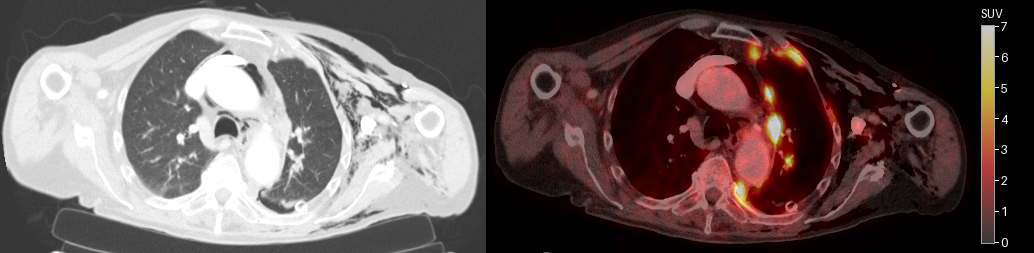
PET/CT with FDG, axial view (lung window); left: CT; right: fused PET/CT.
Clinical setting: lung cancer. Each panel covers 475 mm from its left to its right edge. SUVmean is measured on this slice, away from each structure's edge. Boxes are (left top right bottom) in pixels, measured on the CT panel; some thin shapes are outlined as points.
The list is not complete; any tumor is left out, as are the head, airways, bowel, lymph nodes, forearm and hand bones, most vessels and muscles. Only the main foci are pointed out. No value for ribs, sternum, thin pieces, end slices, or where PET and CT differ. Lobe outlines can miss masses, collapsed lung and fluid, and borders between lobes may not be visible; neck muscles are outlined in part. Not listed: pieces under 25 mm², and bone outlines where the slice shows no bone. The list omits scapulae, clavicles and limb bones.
The slice passes through the chest.
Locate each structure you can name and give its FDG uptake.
[{"structure": "left lower lobe", "location": "(258 193 291 212)"}, {"structure": "right lower lobe", "location": "outline 200,176 199,186 191,192 174,198 158,195 167,188 191,184"}, {"structure": "left upper lobe", "location": "(258 58 342 209)", "uptake": "SUVmean 0.6 outside the focus"}, {"structure": "right upper lobe", "location": "(121 30 222 193)", "uptake": "SUVmean 0.6"}, {"structure": "aorta", "location": "(208 68 259 110) and (244 134 279 184)", "uptake": "SUVmean 1.7"}, {"structure": "left deep back muscles", "location": "(224 213 254 230)", "uptake": "SUVmean 0.9"}, {"structure": "right deep back muscles", "location": "(184 210 214 227)", "uptake": "SUVmean 1.0"}, {"structure": "sternum", "location": "(223 23 268 43)"}, {"structure": "vertebrae (parts of two levels)", "location": "(208 156 242 187) and outline 211,184 220,185 214,190 216,207 209,206 194,213 184,213 183,208 208,195 and outline 231,188 236,191 239,203 253,214 256,221 248,221 236,210 226,206 226,202 232,195 and (215 213 222 233)", "uptake": "SUVmean 1.7"}, {"structure": "right ribs", "location": "(118 88 126 110) and (114 131 122 150) and (121 167 134 181) and outline 205,172 206,191 186,206 163,209 147,203 151,197 173,200 192,194 201,186"}, {"structure": "left ribs", "location": "(343 122 350 141) and (341 154 350 167) and (328 179 339 195) and outline 243,185 245,194 266,213 280,216 306,213 307,220 296,224 275,224 258,219 240,198"}]
A focus of increased uptake lies in the chest, left of the midline, next to the left upper lobe, at (274 111 295 149); peak above SUV 7, the top of the scale. Focal uptake in the chest, left of the midline, next to the left upper lobe, at (273 83 286 106): peak above SUV 7, the top of the scale. A focus of increased uptake lies in the chest, left of the midline, next to a left rib and the left lower lobe, at (244 179 264 210); peak above SUV 7, the top of the scale. Focal uptake in the chest, left of the midline, next to the left upper lobe and a left rib, at (286 46 313 66): peak SUV 6.7 in this picture. Focal uptake in the left lung field, in or next to the left upper lobe, at (294 153 304 168): peak SUV 6.5 in this picture. There is a focus of increased uptake in the chest, left of the midline, next to the sternum and the left upper lobe (peak SUV 6.2 in this picture), at (258 43 271 60).